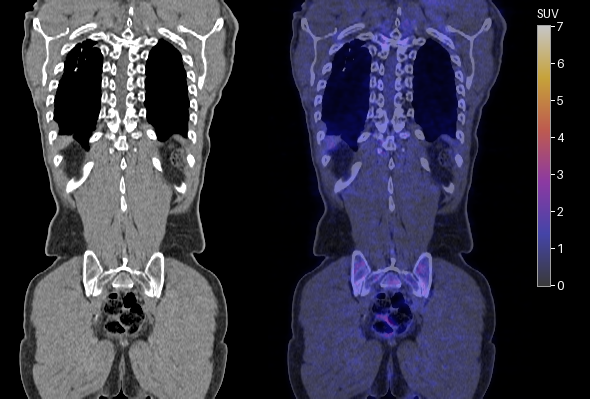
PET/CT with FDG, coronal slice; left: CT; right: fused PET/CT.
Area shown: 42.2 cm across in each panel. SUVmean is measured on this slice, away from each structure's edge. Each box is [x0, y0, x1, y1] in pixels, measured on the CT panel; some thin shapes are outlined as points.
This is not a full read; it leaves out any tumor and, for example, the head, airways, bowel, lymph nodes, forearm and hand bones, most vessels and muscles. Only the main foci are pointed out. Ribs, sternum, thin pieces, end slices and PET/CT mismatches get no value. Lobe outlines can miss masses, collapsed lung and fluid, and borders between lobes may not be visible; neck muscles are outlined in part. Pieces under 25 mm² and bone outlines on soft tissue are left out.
The plane lies in the back part of the trunk.
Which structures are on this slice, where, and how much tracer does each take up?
The liver is at [58, 137, 71, 149]. Left lower lobe [144, 39, 189, 139]: SUVmean 0.5. Right lower lobe, [53, 58, 101, 147], SUVmean 0.6. Right upper lobe, [63, 39, 101, 74], SUVmean 0.5. Left deep back muscles [126, 139, 167, 267] and [132, 6, 153, 35]: SUVmean 0.7. Right deep back muscles, [77, 140, 120, 269] and [105, 7, 125, 35], SUVmean 0.7. Left gluteus maximus [131, 260, 210, 398]: SUVmean 0.6. Right gluteus maximus [35, 257, 111, 398]: SUVmean 0.6. Left ilium [145, 251, 162, 297]: SUVmean 1.6. Right ilium, [84, 249, 101, 293], SUVmean 1.5. Sacrum, outline 123,259 126,259 125,265 127,268 142,272 147,280 150,281 151,295 145,293 143,285 126,269 119,269 115,274 128,275 132,281 131,286 112,286 114,277 110,276 101,285 98,293 93,295 96,279 102,273 122,266, SUVmean 1.5. Left scapula at outline 218,19 221,19 222,25 218,31 210,33 204,41 204,78 201,87 198,87 198,79 204,72 201,53 202,41 188,31 177,31 177,26 181,24 198,36 205,36 211,31. Right scapula at outline 34,19 37,19 39,22 42,33 49,37 58,36 63,32 64,34 66,28 68,28 68,31 65,35 51,38 47,43 47,61 44,67 44,83 42,81 42,69 46,59 46,45 45,39 42,34 38,33 34,27. The vertebrae (parts of 13 levels) are at [129, 7, 132, 14] and [127, 19, 131, 27] and [122, 28, 132, 38] and [107, 34, 146, 51] and [110, 49, 120, 59] and [128, 49, 137, 61] and [110, 64, 115, 74] and [127, 64, 134, 76] and [126, 79, 133, 89] and [110, 81, 114, 89] and [109, 94, 115, 106] and [126, 94, 136, 108] and [104, 109, 119, 132] and [124, 109, 137, 132] and [105, 133, 114, 139] and [131, 133, 140, 138] and [113, 137, 127, 149] and [121, 157, 125, 169] and [120, 176, 123, 192] and [121, 197, 125, 209], SUVmean 1.0. Right ribs at [70, 24, 94, 38] and [90, 32, 105, 40] and [62, 45, 73, 53] and [101, 45, 108, 53] and [102, 62, 110, 72] and [55, 64, 62, 74] and [101, 77, 108, 87] and [49, 81, 57, 91] and [101, 92, 108, 102] and [46, 96, 52, 104] and [99, 109, 104, 117] and [46, 112, 51, 121] and [49, 131, 55, 141] and [91, 133, 100, 141] and [54, 155, 61, 166] and outline 89,161 92,163 91,168 83,181 77,184 71,190 67,190 67,185 70,180 73,184 76,184 84,177 84,167. Left ribs at outline 160,28 167,30 173,36 179,37 183,41 184,48 175,42 172,38 162,35 159,31 and [146, 37, 156, 44] and [140, 51, 147, 59] and [183, 56, 191, 65] and [135, 64, 143, 72] and [187, 71, 193, 81] and [136, 77, 143, 89] and [188, 86, 195, 95] and [138, 92, 143, 100] and [190, 99, 195, 110] and [138, 109, 145, 115] and [190, 114, 195, 123] and [147, 129, 154, 138] and [188, 131, 194, 141] and [187, 155, 193, 166] and [153, 159, 159, 169] and [176, 184, 184, 192].